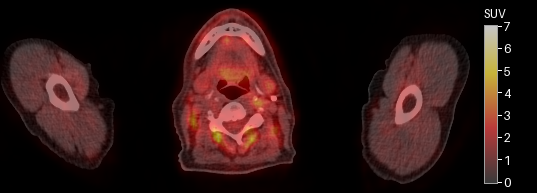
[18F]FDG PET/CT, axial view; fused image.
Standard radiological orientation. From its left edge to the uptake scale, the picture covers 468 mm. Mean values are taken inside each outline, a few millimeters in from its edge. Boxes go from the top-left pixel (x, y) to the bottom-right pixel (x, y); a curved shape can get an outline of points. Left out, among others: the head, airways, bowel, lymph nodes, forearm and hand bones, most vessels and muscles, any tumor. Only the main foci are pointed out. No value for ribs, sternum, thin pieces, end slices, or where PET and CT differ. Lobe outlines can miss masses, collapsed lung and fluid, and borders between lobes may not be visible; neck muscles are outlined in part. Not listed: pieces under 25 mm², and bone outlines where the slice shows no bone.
Level of the middle cervical spine.
Left humerus (395, 84) to (422, 124): SUVmean 1.2. Right humerus (46, 74) to (79, 110): SUVmean 1.1. Cervical vertebrae (parts of two levels), outline (229, 103) (239, 103) (245, 112) (240, 119) (220, 123) (231, 134) (239, 134) (251, 118) (262, 118) (257, 127) (243, 132) (242, 144) (230, 134) (212, 131) (209, 127) (208, 112) (217, 118) and (252, 114) to (260, 117), SUVmean 1.9.
There is a focus of increased uptake at the level of the middle of the neck, right of the midline, next to the spine (peak SUV 5.5 in this picture), at (210, 128) to (229, 149). Focal uptake at the level of the middle of the neck, left of the midline, next to the spine, at (242, 128) to (259, 149): peak SUV 4.8 in this picture. Focal uptake at the level of the middle of the neck, far right of the midline, at (188, 109) to (199, 131): peak SUV 4.2 in this picture. There is a focus of increased uptake at the level of the middle of the neck, left of the midline, in front of the spine (peak SUV 3.9 in this picture), at (247, 93) to (268, 109). There is a focus of increased uptake at the level of the middle of the neck, near the midline, in front of the spine (peak SUV 3.5 in this picture), at (216, 67) to (253, 83). There is a focus of increased uptake at the level of the middle of the neck, over 4 cm in front of the spine, near the midline (peak SUV 3.3 in this picture), at (223, 36) to (231, 44). At the edge of a vertebra, degenerative change or muscle can take up FDG; infection, inflammation or a tumor can look the same.